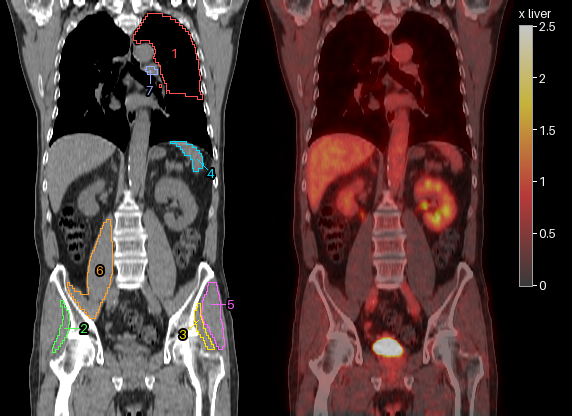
PET/CT with FDG, coronal view; CT on the left, PET fused with CT on the right.
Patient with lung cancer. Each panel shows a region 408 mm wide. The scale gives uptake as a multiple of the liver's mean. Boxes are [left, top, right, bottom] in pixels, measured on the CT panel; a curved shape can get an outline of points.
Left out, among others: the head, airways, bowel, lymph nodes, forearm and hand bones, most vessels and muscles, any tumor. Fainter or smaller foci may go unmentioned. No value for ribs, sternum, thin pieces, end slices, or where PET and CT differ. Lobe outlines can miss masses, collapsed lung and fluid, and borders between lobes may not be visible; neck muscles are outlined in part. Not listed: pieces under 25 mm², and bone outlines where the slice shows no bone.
The plane lies in the middle of the trunk.
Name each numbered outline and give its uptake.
1: left upper lobe, mean uptake 0.2 times the liver's
2: right gluteus minimus, mean uptake 0.4 times the liver's
3: left gluteus minimus, mean uptake 0.3 times the liver's
4: spleen, mean uptake 0.7 times the liver's
5: left gluteus medius, mean uptake 0.3 times the liver's
6: right iliopsoas, mean uptake 0.3 times the liver's
7: pulmonary artery
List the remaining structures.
Left adrenal gland: [150, 172, 154, 177]
Right adrenal gland: [111, 156, 116, 171]
Urinary bladder: [115, 341, 148, 356]; peak above 2.5 times the liver's mean, the top of the scale
Left kidney: [154, 178, 198, 230]; mean uptake 1.1 times the liver's
Right kidney: [78, 178, 104, 215]; mean uptake 1.0 times the liver's
Liver: [47, 134, 115, 212]; here 1.0 times the whole liver's mean
Left lower lobe: [149, 91, 211, 152]; mean uptake 0.2 times the liver's
Right lower lobe: [50, 94, 129, 149] and [114, 88, 123, 93]; mean uptake 0.3 times the liver's
Right middle lobe: [58, 84, 94, 108]
Right upper lobe: [59, 13, 128, 90]; mean uptake 0.2 times the liver's
Pancreas: [173, 166, 182, 171]
Stomach: [152, 147, 165, 159]
Left atrium: [125, 97, 136, 108]
Aorta: [128, 109, 149, 190] and [136, 44, 153, 62]; mean uptake 0.8 times the liver's
Left iliac vein: [141, 282, 159, 315]; mean uptake 0.7 times the liver's
Right iliac vein: [106, 285, 118, 312]
Portal and splenic vein: [169, 163, 175, 168]
Right gluteus medius: [40, 282, 61, 359]; mean uptake 0.3 times the liver's
Left iliopsoas: outline 147,213 152,213 154,218 157,219 168,244 173,263 172,296 175,297 180,288 183,285 187,285 191,278 197,278 195,290 189,294 180,309 177,309 173,315 169,315 163,300 153,290 149,281 148,231 144,224 144,216; mean uptake 0.3 times the liver's
Left ilium and acetabulum: outline 201,263 206,263 209,266 213,272 213,277 210,277 209,281 206,282 194,310 192,324 197,332 195,340 191,340 190,337 184,337 170,350 169,362 164,362 164,347 166,335 168,334 169,319 184,306 188,297 196,290; mean uptake 0.3 times the liver's
Left inferior pubic (ischiopubic) ramus: [144, 375, 154, 387]
Right ilium and acetabulum: outline 56,266 63,266 64,284 67,293 72,297 81,312 91,319 96,328 96,334 102,350 102,365 97,362 97,353 94,352 91,346 83,343 82,340 73,340 72,337 68,337 71,327 70,316 58,288 51,281 52,272; mean uptake 0.3 times the liver's
Right inferior pubic (ischiopubic) ramus: [112, 378, 121, 390]
Sacrum: [119, 282, 138, 290]
Left clavicle: [171, 0, 181, 5]
Right clavicle: [74, 0, 83, 5]
Left femur: [173, 338, 223, 415]; mean uptake 0.2 times the liver's
Right femur: [50, 338, 94, 415]; mean uptake 0.2 times the liver's
Left humerus: [203, 0, 231, 15]; mean uptake 0.1 times the liver's
Right humerus: [24, 0, 52, 18]; mean uptake 0.2 times the liver's
Left scapula: [206, 13, 217, 18] and [188, 0, 195, 5]
Right scapula: [36, 13, 51, 27] and [60, 0, 67, 8] and [39, 75, 42, 93]
Vertebrae (parts of 7 levels): [114, 0, 123, 2] and [130, 0, 140, 2] and outline 103,0 113,0 114,3 121,3 121,12 125,16 129,16 132,13 135,18 121,18 118,21 119,13 111,12 110,8 106,8 103,5 and [133, 0, 152, 12] and [119, 22, 136, 33] and [118, 194, 139, 212] and [112, 216, 142, 234] and [114, 238, 145, 255] and [115, 260, 146, 281]; mean uptake 0.4 times the liver's
Right ribs: [95, 3, 101, 8] and [67, 22, 75, 30] and [58, 41, 63, 49] and [55, 56, 59, 65] and [54, 72, 58, 83] and [54, 91, 59, 99] and [52, 106, 57, 118] and [48, 128, 52, 140] and [43, 153, 47, 162] and [42, 181, 46, 190] and [47, 210, 50, 221]
Left ribs: [154, 3, 160, 8] and [180, 19, 189, 27] and [192, 34, 198, 43] and [197, 50, 203, 58] and [201, 66, 205, 77] and [201, 84, 206, 93] and [204, 103, 209, 115] and [207, 125, 212, 137] and [212, 147, 217, 159] and [213, 175, 217, 187]
Increased uptake in or close to the left kidney lies at [177, 213, 179, 218]; peak uptake 2.1 times the liver's mean.